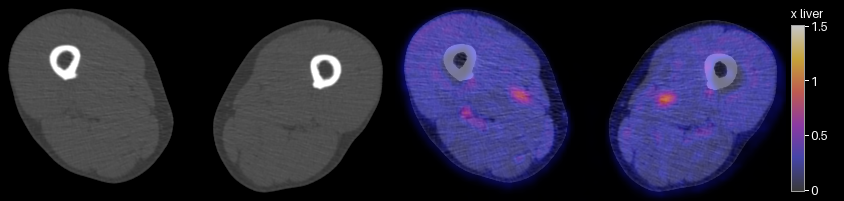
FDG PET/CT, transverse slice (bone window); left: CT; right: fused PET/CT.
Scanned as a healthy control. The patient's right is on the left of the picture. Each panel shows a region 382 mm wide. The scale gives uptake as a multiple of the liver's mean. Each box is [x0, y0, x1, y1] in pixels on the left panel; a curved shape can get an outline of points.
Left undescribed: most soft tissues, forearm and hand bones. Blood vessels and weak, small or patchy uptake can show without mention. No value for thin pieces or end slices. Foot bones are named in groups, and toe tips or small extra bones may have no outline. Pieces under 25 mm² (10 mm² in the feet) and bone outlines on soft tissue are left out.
Thighs.
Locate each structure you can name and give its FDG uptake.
The left femur is at [309, 53, 341, 89], mean uptake 0.1 times the liver's. Right femur [49, 44, 80, 80]: mean uptake 0.1 times the liver's.